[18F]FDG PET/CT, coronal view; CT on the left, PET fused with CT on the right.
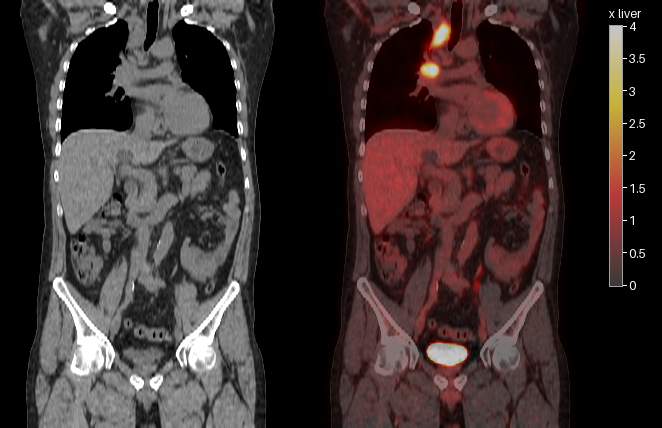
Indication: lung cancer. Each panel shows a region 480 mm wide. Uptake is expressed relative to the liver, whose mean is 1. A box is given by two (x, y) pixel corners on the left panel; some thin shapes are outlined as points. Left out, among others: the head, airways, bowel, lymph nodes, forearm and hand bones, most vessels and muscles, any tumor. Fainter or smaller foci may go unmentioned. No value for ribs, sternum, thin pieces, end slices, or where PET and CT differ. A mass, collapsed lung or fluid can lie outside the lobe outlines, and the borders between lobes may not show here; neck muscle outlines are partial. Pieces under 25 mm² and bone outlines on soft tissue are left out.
The plane lies in the middle of the trunk.
Urinary bladder, (124, 350)-(161, 365), peak above 4 times the liver's mean, the top of the scale. The liver is at (59, 128)-(175, 233) and (124, 159)-(127, 165), mean uptake on this slice 1.0 times the whole liver's mean. The left lower lobe is at (230, 131)-(237, 136). The right lower lobe is at (61, 109)-(131, 140), mean uptake 0.4 times the liver's. Right middle lobe, (62, 84)-(130, 118), mean uptake 0.3 times the liver's. The left upper lobe is at (173, 22)-(237, 130), mean uptake 0.2 times the liver's. Right upper lobe, (65, 22)-(127, 86), mean uptake 0.2 times the liver's. Pancreas, (135, 181)-(156, 211) and (179, 166)-(196, 180), mean uptake 0.6 times the liver's. Stomach, (181, 137)-(213, 161), mean uptake 0.8 times the liver's. Right thyroid lobe: (140, 0)-(145, 5). The myocardium is at outline (184, 91) (194, 91) (195, 94) (201, 94) (210, 109) (208, 127) (205, 130) (201, 130) (200, 133) (190, 133) (189, 136) (170, 133) (165, 127) (165, 122) (167, 122) (171, 128) (182, 128) (183, 131) (190, 131) (191, 128) (199, 128) (203, 124) (205, 118) (203, 106) (198, 99) (193, 99) (192, 96) (179, 96). Left atrium, (138, 87)-(176, 118), mean uptake 0.7 times the liver's. Right atrium (135, 106)-(159, 130): mean uptake 0.6 times the liver's. The left ventricle is at (166, 97)-(204, 130), mean uptake 0.8 times the liver's. The aorta is at (153, 222)-(172, 258) and (151, 41)-(174, 55), mean uptake 0.7 times the liver's. Left common iliac artery: (155, 272)-(164, 286) and (155, 259)-(159, 268). Left iliac artery: (175, 309)-(180, 327). The right iliac artery is at outline (129, 281) (132, 281) (133, 284) (129, 302) (124, 306) (124, 308) (121, 309) (121, 311) (117, 311) (121, 303) (124, 302) (126, 287). Left iliac vein at (138, 272)-(157, 290). Left external iliac vein at (174, 325)-(181, 340). Right iliac vein at (110, 316)-(120, 333). The right common iliac vein is at (129, 262)-(139, 280). The inferior vena cava is at (136, 225)-(148, 258) and (131, 122)-(150, 140), mean uptake 0.6 times the liver's. The portal and splenic vein is at (119, 166)-(154, 180) and (173, 166)-(179, 174), mean uptake 0.8 times the liver's. The pulmonary artery is at (127, 62)-(171, 80), mean uptake 0.7 times the liver's. Left gluteus medius, (231, 300)-(246, 349), mean uptake 0.2 times the liver's. Right gluteus medius (40, 297)-(60, 361): mean uptake 0.3 times the liver's. Left gluteus minimus, (219, 306)-(232, 355), mean uptake 0.2 times the liver's. The right gluteus minimus is at (59, 300)-(73, 349), mean uptake 0.3 times the liver's. Left iliopsoas, (176, 284)-(226, 333) and (205, 362)-(222, 396), mean uptake 0.2 times the liver's. Right iliopsoas, outline (120, 266) (124, 266) (124, 277) (118, 305) (115, 311) (112, 312) (106, 333) (100, 333) (71, 296) (70, 287) (73, 287) (73, 290) (84, 300) (87, 300) (88, 303) (91, 303) (92, 306) (97, 306) (100, 302) (102, 287) (106, 278) (113, 269) (119, 269) and (77, 381)-(88, 399), mean uptake 0.3 times the liver's. Left ilium and acetabulum, outline (232, 281) (236, 281) (238, 284) (238, 293) (235, 294) (221, 312) (219, 324) (216, 330) (213, 331) (212, 343) (200, 343) (192, 352) (186, 353) (186, 365) (180, 365) (176, 358) (177, 350) (186, 340) (186, 337) (197, 331) (200, 325) (209, 318) (211, 312) (214, 311) (227, 293), mean uptake 0.2 times the liver's. The left pubic bone is at (150, 375)-(161, 390). Right ilium and acetabulum, outline (55, 278) (61, 278) (66, 290) (74, 302) (77, 303) (85, 318) (100, 334) (104, 334) (106, 337) (112, 347) (115, 359) (109, 368) (106, 368) (105, 365) (105, 355) (102, 355) (97, 349) (87, 349) (86, 346) (78, 343) (78, 331) (75, 327) (72, 312) (67, 303) (54, 290) (53, 281), mean uptake 0.4 times the liver's. Right pubic bone at (130, 375)-(142, 390). Left clavicle: (181, 6)-(191, 15). The right clavicle is at (105, 3)-(115, 15). Left femur (189, 344)-(215, 371): mean uptake 0.1 times the liver's. The right femur is at (70, 344)-(104, 374), mean uptake 0.2 times the liver's. The right ribs are at (106, 19)-(115, 27) and (86, 28)-(93, 33) and (71, 44)-(76, 49) and (64, 62)-(68, 71) and (59, 81)-(64, 90) and (57, 100)-(61, 108) and (56, 119)-(60, 130) and (56, 144)-(59, 155) and (55, 172)-(57, 180) and (57, 206)-(61, 215). Left ribs: (185, 19)-(195, 24) and (208, 25)-(213, 30) and (223, 41)-(229, 49) and (231, 59)-(235, 68) and (234, 81)-(239, 90) and (236, 100)-(240, 111) and (237, 122)-(242, 133) and (241, 147)-(245, 158) and (245, 178)-(249, 186).
There is a focus of increased uptake in the chest, right of the midline, next to the right upper lobe (peak above 4 times the liver's mean, the top of the scale), at (122, 22)-(147, 49). Focal uptake in the chest, right of the midline, next to the right upper lobe and the pulmonary artery, at (116, 62)-(135, 77): peak above 4 times the liver's mean, the top of the scale.